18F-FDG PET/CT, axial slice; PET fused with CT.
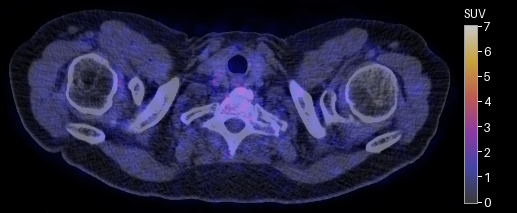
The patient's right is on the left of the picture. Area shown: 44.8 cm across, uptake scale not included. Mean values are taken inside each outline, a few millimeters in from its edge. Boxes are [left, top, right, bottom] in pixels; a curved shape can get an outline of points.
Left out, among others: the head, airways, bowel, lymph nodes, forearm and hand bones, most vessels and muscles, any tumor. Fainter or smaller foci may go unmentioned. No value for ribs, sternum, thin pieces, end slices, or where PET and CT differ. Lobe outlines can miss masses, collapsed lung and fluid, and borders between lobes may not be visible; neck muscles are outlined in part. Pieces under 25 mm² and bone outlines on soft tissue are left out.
Lower neck.
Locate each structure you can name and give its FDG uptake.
Anatomy and uptake:
- Left thyroid lobe: [244, 51, 264, 84]
- Right thyroid lobe: [211, 52, 232, 85]; SUVmean 1.3
- Left deep back muscles (part): [241, 134, 270, 161]; SUVmean 1.0
- Right deep back muscles (part): [196, 133, 226, 158]; SUVmean 0.8
- Left clavicle: outline 291,79 309,95 314,114 325,130 324,135 317,137 306,126 290,91; SUVmean 1.0
- Right clavicle: [130, 76, 179, 130]; SUVmean 0.9
- Left humerus: [345, 64, 397, 123]; SUVmean 0.4
- Right humerus: [66, 53, 117, 115]; SUVmean 0.4
- Left scapula: [320, 94, 363, 130] and [366, 132, 398, 152]; SUVmean 0.6
- Right scapula: [68, 124, 103, 144] and [129, 78, 144, 115]; SUVmean 0.6
- Vertebra: outline 227,97 252,105 255,120 274,125 277,135 247,133 231,153 228,142 218,130 199,126 199,122 206,122 218,113; SUVmean 1.5
- Right rib: [181, 107, 205, 123]
- Left rib: [257, 106, 286, 129]